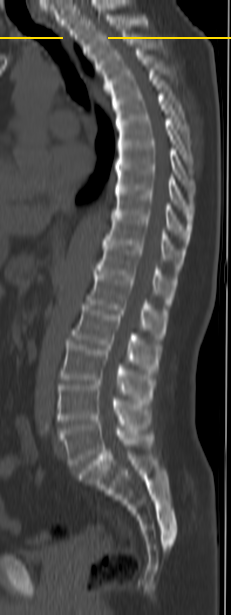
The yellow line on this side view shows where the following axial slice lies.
The slice is at T2.
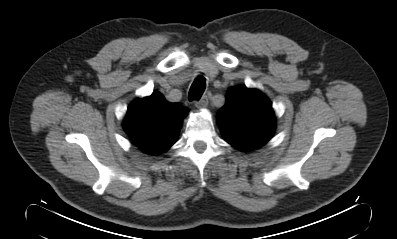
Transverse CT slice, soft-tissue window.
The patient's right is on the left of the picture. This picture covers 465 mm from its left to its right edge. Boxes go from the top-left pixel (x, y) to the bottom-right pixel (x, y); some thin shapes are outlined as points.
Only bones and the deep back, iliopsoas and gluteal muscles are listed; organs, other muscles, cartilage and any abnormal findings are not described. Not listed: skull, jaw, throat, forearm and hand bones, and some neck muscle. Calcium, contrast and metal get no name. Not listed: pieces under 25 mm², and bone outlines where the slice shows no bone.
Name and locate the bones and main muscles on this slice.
[{"structure": "T2", "location": "(186, 112) to (214, 137)"}, {"structure": "part of T3", "location": "outline (207, 137) (225, 152) (211, 156) (204, 164) (201, 174) (189, 156) (174, 156) (174, 152) (181, 149) (190, 138) (196, 138) (192, 143) (193, 150) (202, 154) (207, 143) (200, 138)"}, {"structure": "left rib 1", "location": "(245, 76) to (262, 91)"}, {"structure": "left rib 2", "location": "(273, 103) to (283, 117)"}, {"structure": "left rib 3", "location": "(270, 132) to (283, 146) and (215, 136) to (227, 145)"}, {"structure": "right rib 1", "location": "(136, 82) to (152, 96)"}, {"structure": "right rib 2", "location": "(115, 105) to (125, 119)"}, {"structure": "right rib 3", "location": "(116, 135) to (129, 150) and (173, 134) to (186, 148)"}, {"structure": "left clavicle", "location": "(216, 53) to (238, 67)"}, {"structure": "right clavicle", "location": "(156, 52) to (187, 71)"}, {"structure": "left scapula", "location": "outline (321, 127) (330, 127) (334, 133) (321, 139) (302, 165) (301, 174) (308, 182) (305, 187) (298, 186) (285, 174) (269, 182) (265, 180) (265, 174) (300, 159) (309, 149) (315, 131)"}, {"structure": "right scapula", "location": "outline (71, 132) (86, 135) (96, 157) (104, 165) (128, 177) (138, 177) (138, 185) (113, 176) (101, 192) (96, 191) (93, 185) (98, 178) (98, 172) (83, 149) (67, 140) (66, 137)"}, {"structure": "left paraspinal muscles", "location": "(206, 157) to (235, 183)"}, {"structure": "right paraspinal muscles", "location": "(165, 157) to (197, 186)"}]